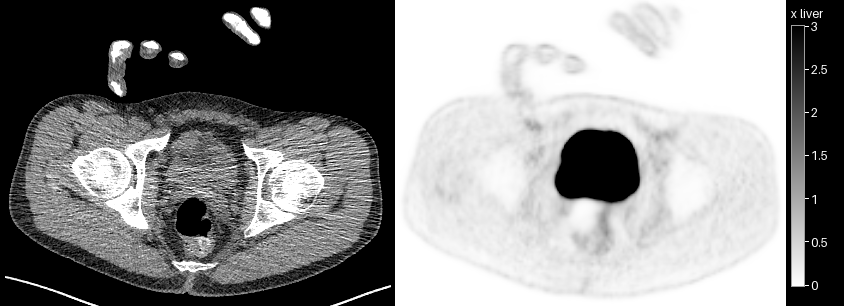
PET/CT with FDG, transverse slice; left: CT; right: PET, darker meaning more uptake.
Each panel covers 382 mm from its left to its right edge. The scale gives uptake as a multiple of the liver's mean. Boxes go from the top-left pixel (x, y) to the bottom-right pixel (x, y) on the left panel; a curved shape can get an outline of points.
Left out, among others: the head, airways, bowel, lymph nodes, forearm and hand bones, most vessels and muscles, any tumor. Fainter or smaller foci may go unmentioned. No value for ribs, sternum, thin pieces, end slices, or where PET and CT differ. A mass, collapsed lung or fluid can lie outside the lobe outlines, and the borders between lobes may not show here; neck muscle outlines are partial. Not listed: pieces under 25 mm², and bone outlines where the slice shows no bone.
The slice passes through the pelvis.
[{"structure": "urinary bladder", "location": "(167, 133) to (231, 184)", "uptake": "peak above 3 times the liver's mean, the top of the scale"}, {"structure": "left femoral artery", "location": "(270, 127) to (280, 135)"}, {"structure": "right femoral artery", "location": "(130, 118) to (138, 124)"}, {"structure": "left external iliac or femoral vein", "location": "(256, 128) to (270, 143)"}, {"structure": "right femoral vein", "location": "(139, 121) to (149, 131)"}, {"structure": "left gluteus maximus", "location": "(214, 213) to (361, 282)", "uptake": "mean uptake 0.2 times the liver's"}, {"structure": "right gluteus maximus", "location": "outline (34, 193) (56, 201) (75, 202) (101, 216) (117, 232) (143, 242) (158, 253) (166, 261) (166, 274) (134, 271) (43, 229) (34, 217) (31, 203)", "uptake": "mean uptake 0.2 times the liver's"}, {"structure": "left gluteus medius", "location": "(330, 170) to (361, 217)", "uptake": "mean uptake 0.3 times the liver's"}, {"structure": "right gluteus medius", "location": "(31, 138) to (53, 192)", "uptake": "mean uptake 0.3 times the liver's"}, {"structure": "left gluteus minimus", "location": "(319, 164) to (341, 209)", "uptake": "mean uptake 0.3 times the liver's"}, {"structure": "left iliopsoas", "location": "(273, 125) to (315, 154)", "uptake": "mean uptake 0.3 times the liver's"}, {"structure": "right iliopsoas", "location": "(93, 115) to (129, 137)", "uptake": "mean uptake 0.2 times the liver's"}, {"structure": "left hip bone around the acetabulum", "location": "outline (243, 144) (282, 154) (281, 163) (270, 167) (264, 174) (264, 193) (269, 200) (294, 211) (288, 220) (248, 237) (244, 232) (255, 214) (258, 176)", "uptake": "mean uptake 0.5 times the liver's"}, {"structure": "right hip bone around the acetabulum", "location": "outline (167, 134) (167, 143) (159, 151) (154, 151) (144, 165) (141, 211) (147, 228) (139, 229) (126, 223) (107, 201) (125, 191) (136, 179) (136, 166) (125, 153) (127, 147)", "uptake": "mean uptake 0.5 times the liver's"}, {"structure": "coccyx or lowest sacrum", "location": "(178, 261) to (211, 271)"}, {"structure": "left femur", "location": "(269, 159) to (323, 213)", "uptake": "mean uptake 0.1 times the liver's"}, {"structure": "right femur", "location": "(66, 147) to (130, 198) and (47, 172) to (53, 178)", "uptake": "mean uptake 0.1 times the liver's"}]
Increased uptake in or close to the urinary bladder lies at (160, 130) to (244, 202); peak above 3 times the liver's mean, the top of the scale. The bladder's area of uptake on PET is larger than its outline on the CT.